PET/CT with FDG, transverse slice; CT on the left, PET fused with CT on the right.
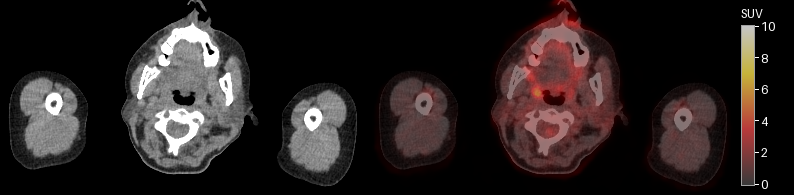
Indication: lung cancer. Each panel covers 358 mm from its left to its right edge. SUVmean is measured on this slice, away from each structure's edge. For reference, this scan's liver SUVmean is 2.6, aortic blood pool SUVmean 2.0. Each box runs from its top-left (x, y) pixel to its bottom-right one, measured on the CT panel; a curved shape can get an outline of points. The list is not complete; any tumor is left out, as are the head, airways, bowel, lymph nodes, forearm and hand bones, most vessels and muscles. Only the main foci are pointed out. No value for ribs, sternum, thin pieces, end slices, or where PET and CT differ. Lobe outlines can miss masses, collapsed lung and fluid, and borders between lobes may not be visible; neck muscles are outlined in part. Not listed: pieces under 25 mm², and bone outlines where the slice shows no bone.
Level of the upper cervical spine.
The left humerus is at (305, 108) to (321, 129), SUVmean 0.6. Right humerus, (45, 93) to (61, 114), SUVmean 0.5. The cervical vertebra is at (157, 109) to (202, 154), SUVmean 1.6.
There is a focus of increased uptake at the level of the upper neck, right of the midline, in front of the spine (peak SUV 5.4 in this picture), at (163, 87) to (171, 96).